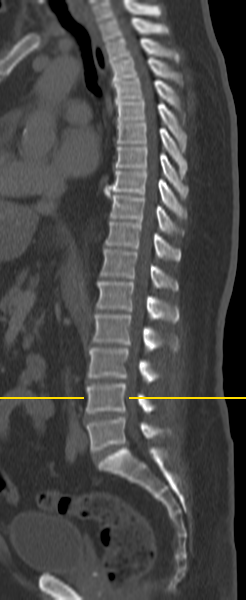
Sagittal CT along the spine; the yellow line, broken over the vertebra, marks the level of the next picture.
The line runs through the body of L4.
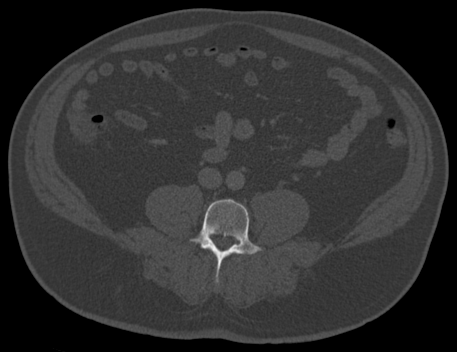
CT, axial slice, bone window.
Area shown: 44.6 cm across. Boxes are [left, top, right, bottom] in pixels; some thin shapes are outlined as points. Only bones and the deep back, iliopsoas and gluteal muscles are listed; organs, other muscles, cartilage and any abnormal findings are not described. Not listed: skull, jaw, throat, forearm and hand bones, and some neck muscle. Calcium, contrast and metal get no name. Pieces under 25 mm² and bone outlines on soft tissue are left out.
L4 at outline 219,199 232,199 246,209 247,238 260,249 225,255 216,282 218,258 209,248 202,248 200,242 191,239 201,234 208,206. Left paraspinal muscles: [224, 253, 294, 305]. Right paraspinal muscles: [145, 246, 214, 300]. Left psoas muscle at [251, 190, 306, 242]. The right psoas muscle is at [148, 186, 201, 232].